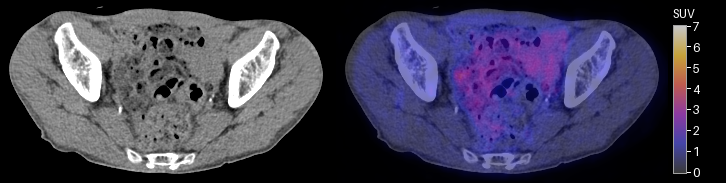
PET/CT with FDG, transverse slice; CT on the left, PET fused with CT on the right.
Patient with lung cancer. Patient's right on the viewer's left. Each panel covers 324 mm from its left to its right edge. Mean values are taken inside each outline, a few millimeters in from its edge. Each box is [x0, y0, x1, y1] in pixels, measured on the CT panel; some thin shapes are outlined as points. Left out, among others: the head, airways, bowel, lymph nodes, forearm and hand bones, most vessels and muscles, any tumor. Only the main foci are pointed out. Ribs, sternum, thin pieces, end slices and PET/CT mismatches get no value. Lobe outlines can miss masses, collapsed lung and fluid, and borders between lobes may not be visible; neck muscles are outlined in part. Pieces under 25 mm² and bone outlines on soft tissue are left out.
Pelvis.
| Structure | Location | Uptake |
|---|---|---|
| left iliac artery | [222, 42, 228, 49] | - |
| right iliac artery | [114, 41, 119, 47] | - |
| left iliac vein | [218, 48, 225, 61] | - |
| right iliac vein | [112, 48, 121, 63] | - |
| left gluteus maximus | [202, 113, 290, 161] | SUVmean 0.7 |
| right gluteus maximus | [34, 102, 125, 163] | SUVmean 0.7 |
| left gluteus medius | outline 303,47 310,51 316,64 316,84 307,100 293,112 260,113 240,118 246,108 263,97 278,93 299,76 297,54 | SUVmean 0.6 |
| right gluteus medius | [14, 39, 62, 104] and [72, 105, 82, 110] | SUVmean 0.8 |
| left gluteus minimus | outline 289,42 298,45 293,72 281,86 252,101 252,97 279,69 283,48 | SUVmean 0.7 |
| right gluteus minimus | outline 38,31 47,34 54,64 67,77 74,93 58,86 38,66 35,60 | SUVmean 0.8 |
| left iliopsoas | [228, 22, 282, 58] | SUVmean 1.0 |
| right iliopsoas | [54, 14, 110, 58] | SUVmean 0.9 |
| left ilium | [229, 31, 278, 106] | SUVmean 0.9 |
| right ilium | [55, 24, 101, 100] | SUVmean 1.2 |
| sacrum | [146, 153, 194, 169] and [128, 150, 142, 161] | SUVmean 0.8 |